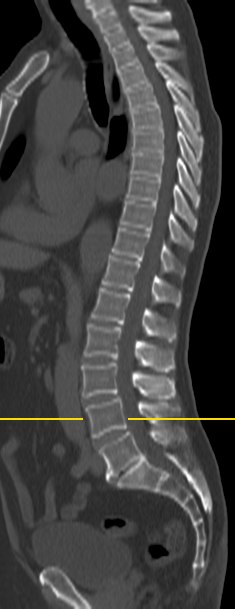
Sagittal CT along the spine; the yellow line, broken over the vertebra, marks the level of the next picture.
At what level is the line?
The slice is at L4.
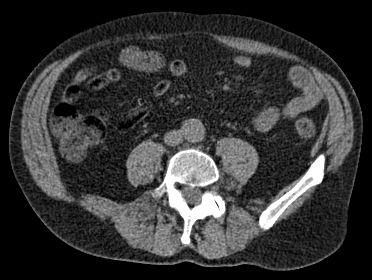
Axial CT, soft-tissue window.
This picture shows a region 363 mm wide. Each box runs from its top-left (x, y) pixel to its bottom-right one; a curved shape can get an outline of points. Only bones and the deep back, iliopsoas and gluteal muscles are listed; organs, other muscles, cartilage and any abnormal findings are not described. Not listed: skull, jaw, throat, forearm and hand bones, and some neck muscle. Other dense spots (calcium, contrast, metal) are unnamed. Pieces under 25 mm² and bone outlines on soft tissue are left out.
[{"structure": "L4 vertebra", "location": "(152, 149) to (219, 242)"}, {"structure": "part of L5", "location": "(214, 197) to (224, 213)"}, {"structure": "left ilium", "location": "outline (322, 154) (324, 170) (318, 184) (311, 185) (297, 196) (270, 227) (260, 228) (262, 212) (290, 191)"}, {"structure": "left deep back muscles", "location": "(197, 212) to (255, 256)"}, {"structure": "right deep back muscles", "location": "(115, 203) to (179, 253)"}, {"structure": "left gluteus medius", "location": "(291, 191) to (313, 214)"}, {"structure": "left psoas", "location": "(219, 138) to (256, 182)"}, {"structure": "right psoas", "location": "(129, 141) to (162, 182)"}]